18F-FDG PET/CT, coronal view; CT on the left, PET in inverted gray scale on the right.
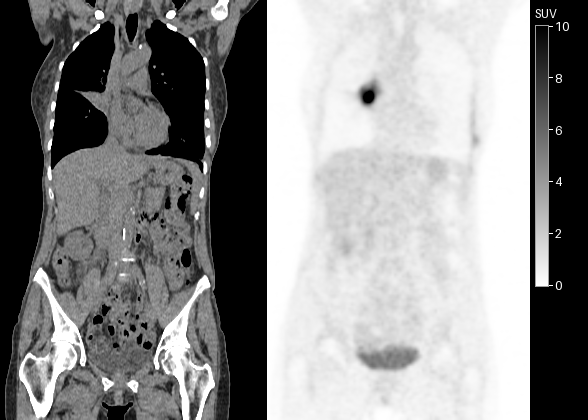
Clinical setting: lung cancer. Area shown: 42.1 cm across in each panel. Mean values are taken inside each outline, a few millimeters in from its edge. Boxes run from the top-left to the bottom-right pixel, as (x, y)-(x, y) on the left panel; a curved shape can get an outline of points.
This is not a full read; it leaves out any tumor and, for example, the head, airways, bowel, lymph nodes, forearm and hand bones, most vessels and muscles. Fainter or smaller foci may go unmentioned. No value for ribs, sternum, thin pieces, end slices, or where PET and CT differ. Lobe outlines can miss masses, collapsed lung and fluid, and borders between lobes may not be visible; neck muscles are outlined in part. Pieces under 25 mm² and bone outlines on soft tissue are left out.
The plane lies in the middle of the trunk.
Urinary bladder, (88, 349)-(150, 372), peak SUV 5.7 in this picture. Gallbladder at (99, 195)-(102, 200). Right kidney, (65, 231)-(92, 260), SUVmean 2.2, above the liver. Liver, (52, 146)-(164, 233), SUVmean 1.8. The left lower lobe is at (146, 97)-(204, 170), SUVmean 0.4, well below the liver. Right lower lobe, (51, 94)-(106, 166), SUVmean 0.4, well below the liver. Left upper lobe, (146, 21)-(204, 123), SUVmean 0.4, well below the liver. Right upper lobe (59, 22)-(112, 95): SUVmean 0.6, well below the liver. The pancreas is at (145, 187)-(163, 209) and (117, 193)-(128, 213), SUVmean 1.5, below the liver. Spleen, (185, 161)-(199, 179), SUVmean 1.4, below the liver. Stomach (153, 159)-(182, 185): SUVmean 2.1, above the liver. The right thyroid lobe is at (124, 2)-(128, 14). Myocardium: outline (150, 107) (163, 109) (170, 120) (168, 138) (157, 147) (143, 145) (136, 141) (134, 136) (136, 124) (139, 136) (145, 141) (156, 142) (164, 136) (165, 118) (161, 113). Left atrium at (136, 107)-(147, 119). Right atrium (106, 99)-(133, 138): SUVmean 1.3, below the liver. Left ventricle (136, 109)-(164, 141): SUVmean 1.2, below the liver. The aorta is at (121, 49)-(150, 76) and (122, 208)-(133, 246) and (127, 97)-(137, 108), SUVmean 1.5, below the liver. Left iliac artery: outline (134, 262) (138, 266) (144, 277) (145, 288) (139, 282) (138, 270) (136, 269). Left iliac vein at (118, 261)-(137, 278) and (150, 307)-(156, 323). The right iliac vein is at outline (112, 257) (112, 273) (107, 281) (105, 290) (100, 296) (98, 305) (93, 312) (90, 312) (98, 297) (101, 281) (106, 275) (107, 266). Inferior vena cava (104, 137)-(123, 153) and (110, 229)-(120, 246): SUVmean 1.3, below the liver. The portal and splenic vein is at (101, 182)-(111, 188). The pulmonary artery is at (125, 69)-(147, 89), SUVmean 1.3, below the liver. Left gluteus medius (196, 291)-(215, 357): SUVmean 0.6. Right gluteus medius (17, 287)-(40, 357): SUVmean 0.6. Left gluteus minimus, (187, 309)-(204, 361), SUVmean 0.6. Right gluteus minimus outline (40, 296) (45, 296) (51, 307) (53, 321) (51, 322) (49, 336) (44, 341) (44, 344) (33, 353) (29, 353) (38, 338) (42, 325): SUVmean 0.7. The left iliopsoas is at (146, 262)-(191, 325), SUVmean 0.8. Right iliopsoas, (51, 266)-(98, 325), SUVmean 0.8. The left ilium and acetabulum are at outline (203, 276) (206, 276) (210, 286) (195, 298) (188, 311) (184, 334) (189, 345) (188, 348) (186, 350) (172, 348) (166, 353) (164, 351) (160, 353) (157, 360) (158, 368) (155, 368) (153, 358) (160, 342) (160, 337) (169, 322) (173, 321) (179, 311) (188, 303) (198, 281), SUVmean 1.1. Left pubic bone at (126, 379)-(136, 391). Right ilium and acetabulum outline (38, 268) (44, 272) (56, 303) (79, 334) (84, 349) (84, 365) (81, 365) (77, 351) (74, 351) (67, 344) (54, 344) (52, 342) (52, 334) (54, 333) (52, 307) (45, 292) (33, 280): SUVmean 1.1. Right pubic bone: (103, 377)-(112, 389). The left clavicle is at (167, 11)-(174, 18). Right clavicle: (95, 11)-(102, 20). Left femur (162, 347)-(213, 419): SUVmean 0.7. The right femur is at (19, 341)-(76, 419), SUVmean 0.7. The left humerus is at (211, 0)-(228, 20), SUVmean 0.5. Right ribs at (90, 24)-(98, 33) and (73, 43)-(78, 50) and (59, 62)-(63, 70) and (54, 82)-(58, 91) and (51, 103)-(55, 110) and (50, 120)-(53, 128) and (48, 139)-(51, 149) and (48, 167)-(50, 179) and (49, 189)-(53, 198). Left ribs at (167, 24)-(175, 31) and (188, 37)-(194, 46) and (203, 58)-(206, 65) and (206, 81)-(208, 89) and (205, 101)-(208, 110) and (205, 120)-(208, 126) and (206, 137)-(210, 147) and (203, 161)-(206, 173) and (200, 187)-(202, 198) and (195, 212)-(197, 218).
There is a focus of increased uptake in the chest, right of the midline, next to the right upper lobe and the right lower lobe (peak above SUV 10, the top of the scale), at (90, 79)-(114, 108).